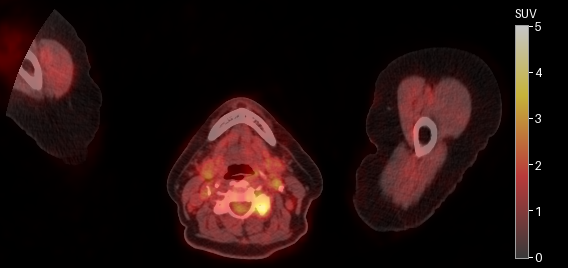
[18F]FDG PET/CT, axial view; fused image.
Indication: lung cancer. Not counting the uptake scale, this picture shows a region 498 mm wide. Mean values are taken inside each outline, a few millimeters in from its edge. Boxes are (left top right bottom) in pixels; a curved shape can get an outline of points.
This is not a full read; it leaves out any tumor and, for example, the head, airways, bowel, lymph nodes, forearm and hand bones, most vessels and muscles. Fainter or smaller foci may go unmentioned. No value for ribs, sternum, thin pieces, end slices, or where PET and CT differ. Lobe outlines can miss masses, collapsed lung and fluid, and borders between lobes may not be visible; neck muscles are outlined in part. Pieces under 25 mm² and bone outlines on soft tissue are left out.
Level of the middle cervical spine.
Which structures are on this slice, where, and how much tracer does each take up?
[{"structure": "left humerus", "location": "(414 116 437 156)", "uptake": "mean SUV 0.5"}, {"structure": "right humerus", "location": "(19 52 41 89)", "uptake": "mean SUV 0.8"}, {"structure": "cervical vertebrae (parts of two levels)", "location": "(231 181 247 186) and (214 188 270 218) and (258 207 267 213)"}]